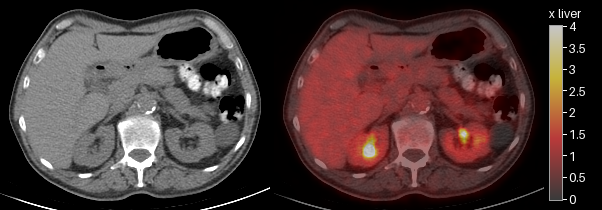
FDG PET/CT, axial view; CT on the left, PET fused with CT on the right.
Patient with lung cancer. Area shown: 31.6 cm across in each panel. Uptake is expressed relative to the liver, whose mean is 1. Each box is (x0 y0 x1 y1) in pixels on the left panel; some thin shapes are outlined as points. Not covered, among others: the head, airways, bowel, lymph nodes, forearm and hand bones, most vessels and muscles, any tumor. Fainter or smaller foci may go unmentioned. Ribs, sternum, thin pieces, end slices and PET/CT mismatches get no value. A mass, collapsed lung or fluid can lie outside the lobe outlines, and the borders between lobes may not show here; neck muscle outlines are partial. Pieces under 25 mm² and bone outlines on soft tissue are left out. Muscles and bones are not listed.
Abdomen.
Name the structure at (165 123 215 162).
Left kidney, mean uptake 1.4 times the liver's.
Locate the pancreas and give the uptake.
At (110 67 171 94); mean uptake 0.8 times the liver's.
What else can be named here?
Stomach: (111 27 216 73); mean uptake 0.3 times the liver's
Right kidney: (74 125 114 165); mean uptake 1.7 times the liver's
Inferior vena cava: (111 95 130 109)
Aorta: (138 93 156 110); mean uptake 0.9 times the liver's
Gallbladder: (87 68 92 76)
Liver: (25 27 162 168); here 1.0 times the whole liver's mean
Increased uptake in or close to the left kidney lies at (185 129 194 143); peak above 4 times the liver's mean, the top of the scale. On PET there is increased uptake at (88 135 103 159), in or next to the right kidney (peak above 4 times the liver's mean, the top of the scale).